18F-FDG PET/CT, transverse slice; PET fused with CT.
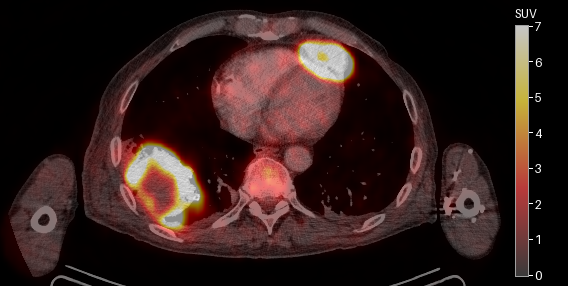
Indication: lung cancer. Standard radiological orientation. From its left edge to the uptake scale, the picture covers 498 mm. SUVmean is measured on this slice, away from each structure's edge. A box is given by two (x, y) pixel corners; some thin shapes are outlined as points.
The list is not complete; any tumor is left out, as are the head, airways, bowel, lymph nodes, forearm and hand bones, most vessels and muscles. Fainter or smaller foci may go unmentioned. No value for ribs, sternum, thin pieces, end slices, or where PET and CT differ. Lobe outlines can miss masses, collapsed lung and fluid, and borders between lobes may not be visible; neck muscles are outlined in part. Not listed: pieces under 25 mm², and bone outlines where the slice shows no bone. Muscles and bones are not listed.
Chest.
The lower lobe of the left lung is at (295, 107)-(413, 218), mean SUV 0.3. The lower lobe of the right lung is at (126, 113)-(253, 226), mean SUV 0.4. Middle lobe of the right lung, (121, 36)-(245, 144), mean SUV 0.3. Upper lobe of the left lung, (332, 47)-(404, 129), mean SUV 0.3. Heart muscle outline (311, 62) (327, 63) (333, 67) (344, 85) (336, 119) (327, 129) (316, 133) (306, 132) (304, 128) (320, 119) (331, 104) (332, 85) (327, 76) (314, 73) (297, 86) (280, 93) (271, 103) (271, 91) (278, 80): mean SUV 1.2. Left atrium, (261, 107)-(303, 136), mean SUV 1.3. Right atrium (209, 65)-(267, 135): mean SUV 1.2. The left ventricle is at (274, 74)-(331, 127), mean SUV 1.2. The right ventricle is at (237, 47)-(314, 95), mean SUV 1.3. The aorta is at (284, 147)-(311, 172), mean SUV 1.1.
A focus of increased uptake lies in the chest, left of the midline, next to the upper lobe of the left lung and the heart muscle, at (298, 40)-(354, 81); peak above the display maximum of SUV 7. An area of increased uptake lies in the chest, right of the midline, next to the lower lobe of the right lung, covering (124, 140)-(205, 233); peak above the display maximum of SUV 7.